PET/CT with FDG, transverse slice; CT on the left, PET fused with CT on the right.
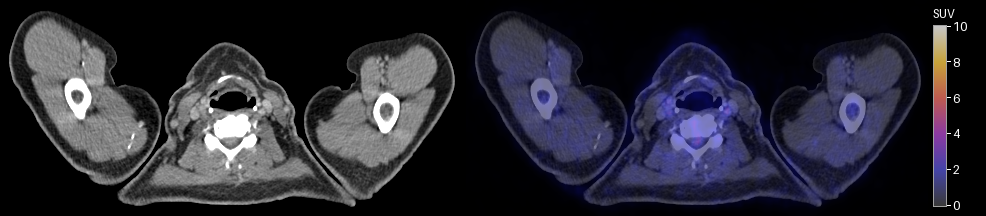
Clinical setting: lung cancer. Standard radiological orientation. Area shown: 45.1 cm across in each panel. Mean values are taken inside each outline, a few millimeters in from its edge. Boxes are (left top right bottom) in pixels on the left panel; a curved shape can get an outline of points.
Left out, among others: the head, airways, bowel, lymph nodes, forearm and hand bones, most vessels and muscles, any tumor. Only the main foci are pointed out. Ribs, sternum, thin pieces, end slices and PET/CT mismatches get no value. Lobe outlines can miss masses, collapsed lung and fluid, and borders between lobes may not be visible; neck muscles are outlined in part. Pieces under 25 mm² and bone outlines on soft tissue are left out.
Level of the middle cervical spine.
Structures:
- Left deep back muscles (part): (240 151 263 174); SUVmean 1.2
- Right deep back muscles (part): (198 156 222 174); SUVmean 1.2
- Left humerus: (374 92 398 133); SUVmean 1.4
- Right humerus: (65 77 90 118); SUVmean 1.2
- Cervical vertebrae (parts of two levels): (215 115 248 135) and (237 124 249 135) and (215 127 223 137) and outline 206,135 216,138 227,150 236,148 250,135 256,136 256,141 252,146 241,146 236,154 229,158 220,147 210,149 204,140; SUVmean 2.0